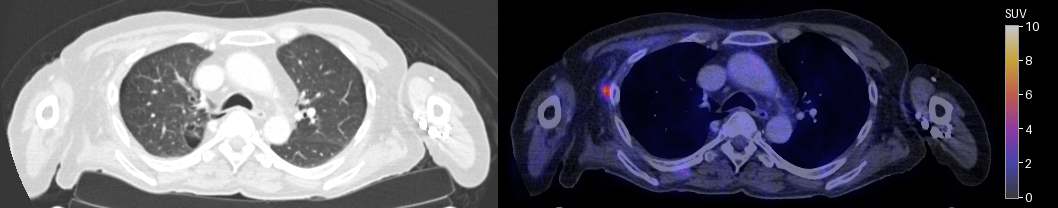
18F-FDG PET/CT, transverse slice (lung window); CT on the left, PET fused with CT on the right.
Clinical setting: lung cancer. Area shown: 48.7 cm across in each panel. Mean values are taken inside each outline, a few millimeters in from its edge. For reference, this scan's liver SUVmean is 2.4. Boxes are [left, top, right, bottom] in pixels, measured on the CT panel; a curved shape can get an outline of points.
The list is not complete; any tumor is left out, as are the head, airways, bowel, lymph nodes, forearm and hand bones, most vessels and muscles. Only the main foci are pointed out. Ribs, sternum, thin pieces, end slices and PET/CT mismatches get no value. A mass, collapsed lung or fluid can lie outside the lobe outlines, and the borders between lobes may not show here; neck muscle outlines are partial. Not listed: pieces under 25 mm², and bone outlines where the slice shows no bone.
The slice passes through the chest.
Anatomy and uptake:
Left lower lobe: [271, 136, 345, 168]; SUVmean 0.7, well below the liver
Left upper lobe: [277, 35, 367, 144]; SUVmean 0.6, well below the liver
Right upper lobe: [118, 42, 211, 157]; SUVmean 0.5, well below the liver
Aorta: [228, 53, 274, 94] and [264, 113, 290, 143]; SUVmean 1.8, below the liver
Left deep back muscles: [240, 161, 274, 183]; SUVmean 0.8
Right deep back muscles: [198, 158, 230, 180]; SUVmean 0.9
Left humerus: [427, 96, 450, 127]; SUVmean 0.5
Right humerus: [36, 96, 58, 128]; SUVmean 0.7
Left scapula: [324, 162, 362, 188]
Right scapula: [116, 151, 154, 184]
Sternum: [222, 31, 272, 44]
Vertebrae (parts of two levels): [221, 112, 254, 137] and [221, 142, 230, 149] and [243, 142, 253, 151] and [218, 145, 250, 171] and [203, 153, 211, 160] and [257, 155, 270, 166]
Right ribs: [178, 35, 193, 41] and [126, 50, 143, 61] and [109, 84, 116, 104] and [114, 118, 128, 146] and outline 219,130 222,133 221,140 204,151 194,163 177,169 157,169 146,161 171,162 182,159 213,139
Left ribs: [340, 47, 356, 63] and [366, 82, 374, 104] and [354, 121, 368, 144] and outline 257,132 259,139 280,159 294,166 314,169 338,159 342,161 328,174 301,177 272,162 253,142
Focal uptake in the chest, right of the midline, next to a right rib, at [99, 84, 108, 98]: peak SUV 6.3 in this picture.